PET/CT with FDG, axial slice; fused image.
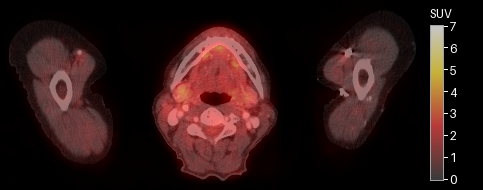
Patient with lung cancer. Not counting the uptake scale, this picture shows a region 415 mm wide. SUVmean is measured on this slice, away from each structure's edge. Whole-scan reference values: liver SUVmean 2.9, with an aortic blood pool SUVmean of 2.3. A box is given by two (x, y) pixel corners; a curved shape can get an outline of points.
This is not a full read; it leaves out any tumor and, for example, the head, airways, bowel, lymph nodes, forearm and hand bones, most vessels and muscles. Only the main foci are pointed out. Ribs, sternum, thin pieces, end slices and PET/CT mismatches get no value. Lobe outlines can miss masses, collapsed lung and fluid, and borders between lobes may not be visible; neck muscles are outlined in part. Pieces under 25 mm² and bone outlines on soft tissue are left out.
Level of the middle cervical spine.
| Structure | Location | Uptake |
|---|---|---|
| left humerus | (353, 57)-(373, 99) | SUVmean 0.8 |
| right humerus | (50, 69)-(71, 109) | SUVmean 0.9 |
| cervical vertebra | (200, 108)-(238, 143) and (188, 125)-(205, 138) | SUVmean 2.2 |